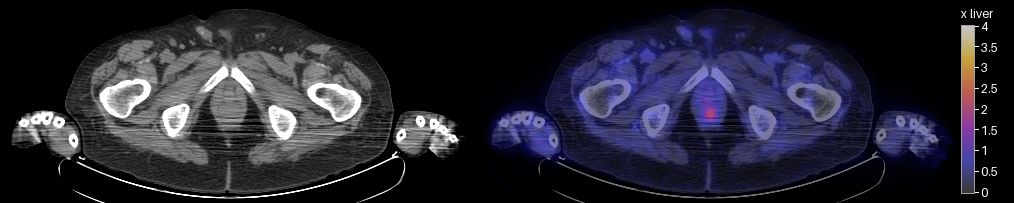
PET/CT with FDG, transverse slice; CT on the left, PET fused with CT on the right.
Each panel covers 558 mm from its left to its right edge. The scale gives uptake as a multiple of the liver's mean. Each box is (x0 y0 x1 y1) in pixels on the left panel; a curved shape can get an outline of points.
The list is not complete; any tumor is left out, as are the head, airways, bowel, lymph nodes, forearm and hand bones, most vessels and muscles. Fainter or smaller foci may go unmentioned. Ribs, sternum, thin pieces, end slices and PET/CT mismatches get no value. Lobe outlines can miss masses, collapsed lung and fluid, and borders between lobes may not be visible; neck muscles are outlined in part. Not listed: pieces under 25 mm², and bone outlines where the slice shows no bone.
Pelvic level.
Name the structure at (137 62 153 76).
Right iliopsoas, mean uptake 0.6 times the liver's.
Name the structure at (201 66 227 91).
Right pubic bone.
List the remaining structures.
Left ischium: (269 106 295 139); mean uptake 0.5 times the liver's
Left iliopsoas: (306 63 324 78); mean uptake 0.6 times the liver's
Left gluteus maximus: (250 127 346 164); mean uptake 0.4 times the liver's
Left femur: (307 82 360 121); mean uptake 0.3 times the liver's
Right gluteus maximus: (107 122 206 163); mean uptake 0.5 times the liver's
Right femur: (100 79 150 117); mean uptake 0.3 times the liver's
Left pubic bone: (231 66 254 93)
Right ischium: (162 104 188 137); mean uptake 0.6 times the liver's
Further areas of uptake in the abdomen or pelvis: (228 111 232 115); peak uptake 2.1 times the liver's mean.